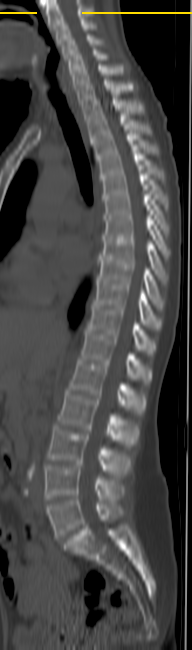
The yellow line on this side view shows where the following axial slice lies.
The line crosses the C2 vertebral body.
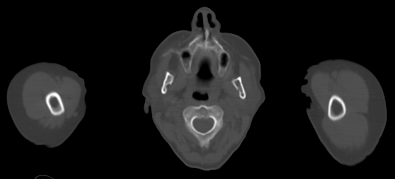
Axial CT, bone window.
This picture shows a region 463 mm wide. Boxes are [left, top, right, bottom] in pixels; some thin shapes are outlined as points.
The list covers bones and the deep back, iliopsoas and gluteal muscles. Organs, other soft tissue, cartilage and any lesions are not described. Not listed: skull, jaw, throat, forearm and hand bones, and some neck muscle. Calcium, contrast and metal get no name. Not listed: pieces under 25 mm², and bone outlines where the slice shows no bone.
The C2 vertebra is at [184, 105, 222, 147]. Left humerus at [328, 94, 345, 120]. Right humerus at [45, 90, 64, 115].